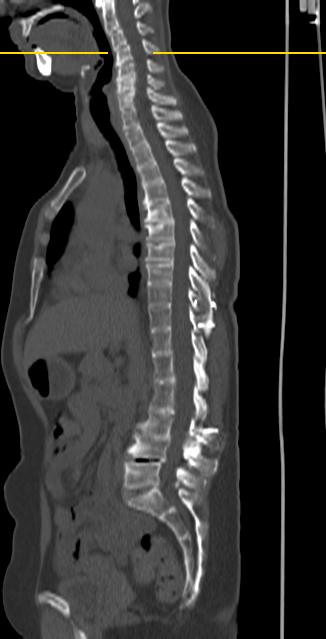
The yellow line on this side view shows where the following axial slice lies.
Level: C4.
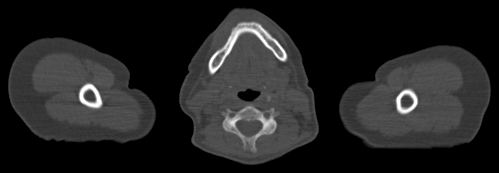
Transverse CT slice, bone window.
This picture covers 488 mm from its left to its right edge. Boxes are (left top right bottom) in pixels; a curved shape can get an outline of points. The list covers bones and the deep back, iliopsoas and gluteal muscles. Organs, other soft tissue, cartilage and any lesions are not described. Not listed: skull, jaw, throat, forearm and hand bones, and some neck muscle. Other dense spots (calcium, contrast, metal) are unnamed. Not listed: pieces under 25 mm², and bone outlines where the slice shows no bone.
C4 vertebra at (221 106 279 151). The left humerus is at (395 88 417 114). The right humerus is at (78 82 102 109).